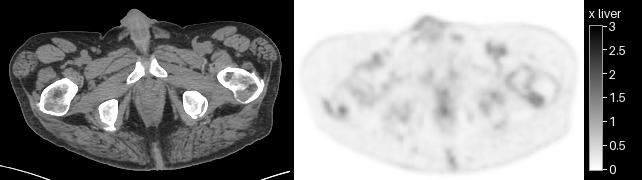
PET/CT with FDG, transverse slice; left: CT; right: PET, darker meaning more uptake.
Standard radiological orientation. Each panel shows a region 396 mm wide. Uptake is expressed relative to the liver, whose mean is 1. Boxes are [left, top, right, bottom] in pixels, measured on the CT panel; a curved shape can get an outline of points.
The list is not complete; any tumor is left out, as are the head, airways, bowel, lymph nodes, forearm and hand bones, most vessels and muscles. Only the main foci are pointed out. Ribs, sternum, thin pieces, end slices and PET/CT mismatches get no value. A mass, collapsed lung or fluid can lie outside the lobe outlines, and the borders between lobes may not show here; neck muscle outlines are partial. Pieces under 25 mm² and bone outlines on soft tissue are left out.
Pelvis.
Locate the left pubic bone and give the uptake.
At [150, 59, 167, 79]; mean uptake 0.6 times the liver's.
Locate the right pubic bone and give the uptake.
At [126, 62, 143, 86]; mean uptake 0.7 times the liver's.
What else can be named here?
Right iliopsoas: [66, 69, 77, 79]
Left ischium: [183, 91, 206, 120]; mean uptake 0.6 times the liver's
Right gluteus maximus: [44, 118, 142, 161]; mean uptake 0.2 times the liver's
Left femur: [217, 67, 263, 103]; mean uptake 0.5 times the liver's
Left iliopsoas: [214, 51, 230, 66]; mean uptake 0.2 times the liver's
Left gluteus maximus: [171, 107, 255, 159]; mean uptake 0.2 times the liver's
Right femur: [38, 78, 77, 115]; mean uptake 0.5 times the liver's
Right ischium: [98, 99, 117, 129]; mean uptake 0.6 times the liver's